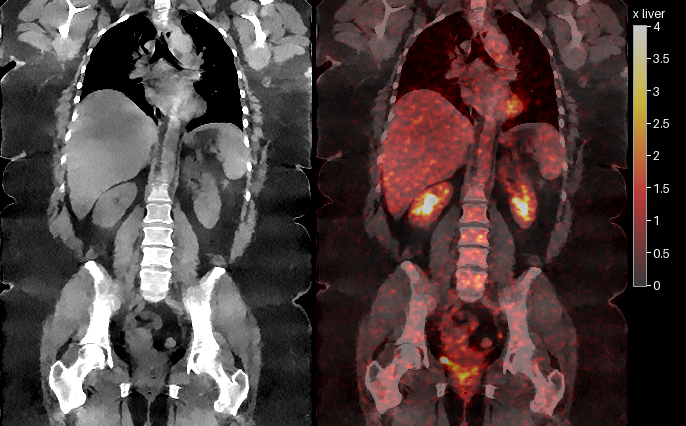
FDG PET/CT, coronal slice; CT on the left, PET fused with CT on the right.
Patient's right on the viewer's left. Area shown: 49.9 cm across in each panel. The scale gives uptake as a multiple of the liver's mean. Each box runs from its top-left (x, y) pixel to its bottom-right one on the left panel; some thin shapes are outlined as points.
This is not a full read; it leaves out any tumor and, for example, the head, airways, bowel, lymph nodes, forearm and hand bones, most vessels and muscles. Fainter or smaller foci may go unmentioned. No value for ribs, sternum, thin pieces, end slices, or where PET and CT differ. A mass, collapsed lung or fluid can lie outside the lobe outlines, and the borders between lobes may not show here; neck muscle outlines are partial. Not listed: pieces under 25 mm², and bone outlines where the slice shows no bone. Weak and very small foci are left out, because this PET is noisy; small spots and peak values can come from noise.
The plane lies in the middle of the trunk.
Structures:
Left adrenal: (185, 155) to (190, 160)
Right adrenal: (141, 155) to (148, 168)
Bladder: (149, 355) to (158, 364)
Left kidney: (194, 172) to (220, 228) and (184, 165) to (198, 176); about 2.4 x liver
Right kidney: (93, 181) to (135, 225); about 2.5 x liver
Liver: (67, 90) to (156, 216); here 1.0 times the whole liver's mean
Lower lobe of the left lung: (187, 110) to (242, 129)
Lower lobe of the right lung: outline (83, 80) (117, 80) (126, 84) (132, 84) (133, 82) (141, 84) (144, 98) (151, 105) (156, 121) (141, 109) (125, 91) (112, 86) (102, 86) (101, 88) (90, 90) (80, 98); about 0.5 x liver
Middle lobe of the right lung: (84, 65) to (134, 83); about 0.3 x liver
Upper lobe of the left lung: (182, 14) to (242, 116); about 0.3 x liver
Upper lobe of the right lung: (86, 14) to (154, 69); about 0.3 x liver
Pancreas: (198, 156) to (200, 160)
Spleen: (199, 122) to (245, 178) and (186, 134) to (192, 140); about 0.8 x liver
Heart muscle: (182, 99) to (204, 116); up to 2.8 x liver
Left atrium: (151, 77) to (187, 105); about 0.7 x liver
Aorta: (161, 102) to (179, 179) and (171, 32) to (191, 50); about 0.9 x liver
Portal or splenic vein: (210, 147) to (215, 150)
Pulmonary artery: (180, 54) to (192, 66) and (133, 67) to (148, 76) and (155, 65) to (165, 70); about 0.9 x liver
Left gluteus maximus: (253, 345) to (257, 355)
Right gluteus maximus: (43, 326) to (48, 343)
Left gluteus medius: (213, 276) to (255, 366); about 0.3 x liver
Right gluteus medius: (48, 267) to (91, 363); about 0.3 x liver
Left gluteus minimus: (218, 332) to (232, 364); about 0.3 x liver
Right gluteus minimus: outline (88, 311) (89, 315) (85, 333) (81, 337) (81, 339) (76, 342) (74, 350) (67, 356) (67, 358) (60, 360) (60, 357) (68, 349) (77, 326) (88, 314); about 0.2 x liver
Left psoas muscle: (173, 206) to (203, 289); about 0.2 x liver
Right psoas muscle: (115, 206) to (142, 286); about 0.2 x liver
Right iliopsoas muscle: (101, 270) to (118, 291)
Left iliac bone and acetabulum: outline (214, 267) (223, 267) (224, 269) (223, 274) (215, 282) (209, 297) (209, 329) (218, 345) (218, 350) (216, 353) (208, 351) (194, 356) (193, 364) (199, 371) (196, 373) (191, 369) (188, 373) (187, 365) (194, 341) (191, 305) (202, 305) (203, 286); about 0.7 x liver
Left ischiopubic ramus: (168, 384) to (178, 398)
Right iliac bone and acetabulum: (80, 260) to (111, 366); about 0.6 x liver
Right ischiopubic ramus: (119, 382) to (129, 395); about 0.3 x liver
Sacrum: (143, 294) to (164, 300)
Left femur: (196, 350) to (248, 415); about 0.5 x liver
Right femur: (49, 344) to (104, 413); about 0.6 x liver
Left scapula: outline (250, 11) (256, 12) (260, 26) (265, 32) (262, 45) (257, 45) (255, 25) (252, 20) (243, 15) (243, 12) and (260, 0) to (271, 4); about 0.4 x liver
Right scapula: outline (66, 0) (83, 8) (75, 11) (71, 16) (67, 33) (63, 38) (58, 30) (58, 26) (65, 21) (68, 15) (69, 6); about 0.3 x liver
Vertebrae (parts of 7 levels): (154, 0) to (169, 6) and (158, 9) to (167, 18) and (147, 184) to (169, 199) and (143, 202) to (171, 221) and (142, 226) to (172, 244) and (140, 247) to (171, 266) and (140, 267) to (170, 290); about 1.2 x liver
Right ribs: (115, 15) to (128, 24) and (97, 29) to (105, 35) and (87, 47) to (91, 54) and (80, 66) to (84, 73) and (77, 82) to (81, 88) and (74, 96) to (79, 103) and (72, 112) to (76, 120) and (65, 131) to (69, 141) and (61, 156) to (64, 164) and (59, 185) to (64, 191)
Left ribs: (196, 11) to (208, 20) and (218, 29) to (225, 35) and (232, 49) to (235, 55) and (237, 70) to (240, 78) and (240, 90) to (243, 96) and (242, 107) to (248, 113) and (243, 120) to (246, 126) and (244, 137) to (248, 146) and (247, 162) to (250, 170) and (246, 191) to (249, 200)
On PET there is increased uptake at (196, 195) to (216, 220) and (205, 185) to (210, 193), in or next to the left kidney (brightest of these: peak above the display maximum of 4 x liver). Increased uptake in or close to the right kidney lies at (95, 191) to (126, 215), (123, 186) to (125, 189) and (128, 190) to (132, 194); highest among them: peak above the display maximum of 4 x liver.
Further areas of uptake in the abdomen or pelvis: (141, 367) to (160, 383) and (123, 356) to (142, 370); brightest of these: peak above the display maximum of 4 x liver.